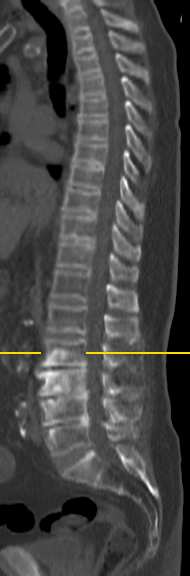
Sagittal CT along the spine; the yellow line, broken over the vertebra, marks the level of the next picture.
The line crosses the L2 vertebral body.
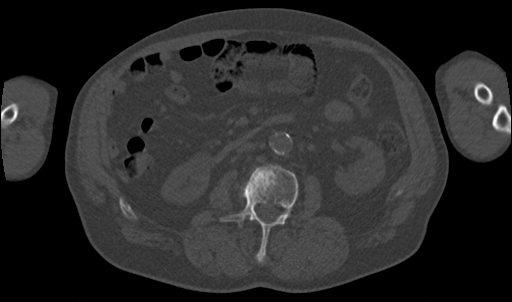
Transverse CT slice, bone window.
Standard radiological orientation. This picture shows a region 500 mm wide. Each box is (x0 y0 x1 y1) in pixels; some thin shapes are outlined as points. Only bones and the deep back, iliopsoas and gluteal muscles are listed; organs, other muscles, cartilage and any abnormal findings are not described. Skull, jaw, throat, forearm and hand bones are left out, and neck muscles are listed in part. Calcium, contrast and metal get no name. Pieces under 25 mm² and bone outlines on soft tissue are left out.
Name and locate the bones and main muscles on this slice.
| Structure | Location |
|---|---|
| L2 vertebra | outline 268,165 293,172 297,196 290,208 273,202 257,202 253,206 257,218 264,223 273,223 288,212 283,224 272,225 268,231 265,255 260,262 257,259 263,238 260,223 249,218 250,215 244,216 240,225 236,221 220,219 243,211 246,205 245,197 240,193 241,184 255,169 |
| right 11th rib | (120 197 136 218) |
| left deep back muscles | (271 226 344 276) |
| right deep back muscles | (186 225 257 273) |
| left psoas | (303 177 319 215) |
| right psoas | (209 172 231 208) |